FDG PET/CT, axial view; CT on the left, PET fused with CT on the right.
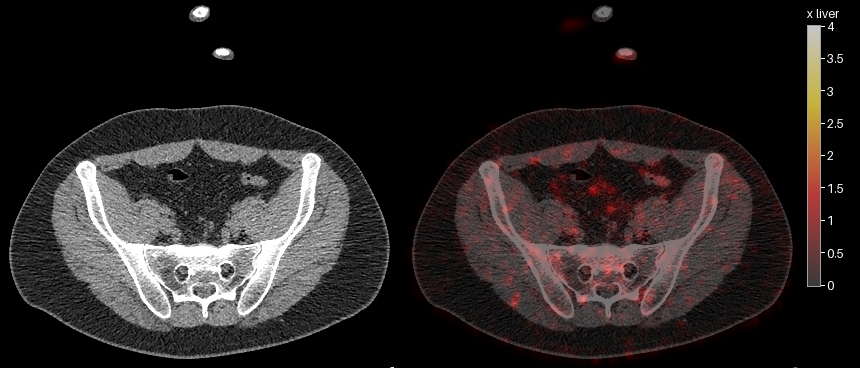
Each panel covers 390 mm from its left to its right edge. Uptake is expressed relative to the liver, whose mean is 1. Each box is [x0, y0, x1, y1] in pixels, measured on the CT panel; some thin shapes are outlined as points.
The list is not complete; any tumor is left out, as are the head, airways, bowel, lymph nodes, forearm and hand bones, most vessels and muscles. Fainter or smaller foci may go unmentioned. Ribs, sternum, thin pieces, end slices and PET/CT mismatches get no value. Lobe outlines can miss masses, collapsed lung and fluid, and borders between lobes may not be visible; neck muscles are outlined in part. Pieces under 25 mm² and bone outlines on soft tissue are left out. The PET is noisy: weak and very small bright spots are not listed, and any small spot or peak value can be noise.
Pelvis.
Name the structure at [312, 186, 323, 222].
Left gluteus minimus.
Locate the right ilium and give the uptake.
Outline 82,161 94,164 95,183 106,220 129,243 143,244 146,268 168,300 169,315 165,319 156,315 141,299 118,250 92,222 86,195 76,174 76,167; mean uptake 0.3 times the liver's.
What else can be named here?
Left ilium: outline 307,153 320,158 311,215 283,250 262,300 251,311 239,314 236,307 241,292 255,274 256,259 261,252 259,243 282,235 300,208 304,188 303,158; mean uptake 0.3 times the liver's
Left gluteus maximus: outline 324,261 329,261 328,269 312,288 279,314 268,319 259,317 264,304 278,287; mean uptake 0.1 times the liver's
Right iliac vein: [159, 218, 172, 232]
Right gluteus minimus: outline 73,181 77,181 80,186 86,212 105,243 93,237 79,223 70,195; mean uptake 0.3 times the liver's
Sacrum: [144, 243, 260, 315]; mean uptake 0.4 times the liver's
Right gluteus medius: outline 58,192 65,192 68,196 72,215 83,231 125,267 131,285 119,282 100,269 73,266 67,260 52,222 53,199; mean uptake 0.2 times the liver's
Left iliopsoas: [235, 167, 303, 237]; mean uptake 0.2 times the liver's
Left iliac vein: [227, 216, 242, 232]
Right gluteus maximus: outline 75,267 88,267 123,287 148,313 148,325 133,322 102,299; mean uptake 0.2 times the liver's
Left gluteus medius: outline 330,178 342,184 346,195 346,220 339,240 328,254 276,280 284,256 323,214 326,184; mean uptake 0.2 times the liver's
Right deep back muscles: [173, 303, 200, 325]; mean uptake 0.1 times the liver's
Left deep back muscles: [210, 301, 235, 323]; mean uptake 0.1 times the liver's
Right iliopsoas: [98, 178, 162, 240]; mean uptake 0.2 times the liver's
Right iliac artery: [161, 207, 171, 215]